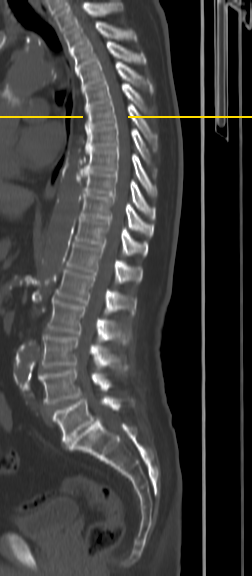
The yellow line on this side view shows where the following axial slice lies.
Level: T6.
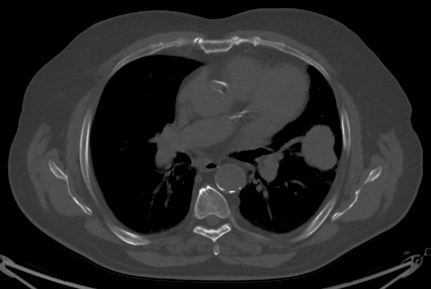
Axial CT, bone window.
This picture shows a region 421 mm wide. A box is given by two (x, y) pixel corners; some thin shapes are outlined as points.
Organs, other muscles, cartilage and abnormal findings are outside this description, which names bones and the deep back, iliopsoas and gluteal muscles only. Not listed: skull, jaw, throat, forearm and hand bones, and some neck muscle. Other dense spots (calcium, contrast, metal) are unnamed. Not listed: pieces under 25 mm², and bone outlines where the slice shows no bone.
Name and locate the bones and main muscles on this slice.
| Structure | Location |
|---|---|
| part of T5 | (213, 244)-(218, 254) |
| T6 vertebra | (194, 186)-(229, 219) and (193, 225)-(230, 240) |
| left 4th rib | outline (281, 44) (294, 49) (317, 63) (328, 74) (329, 79) (314, 66) (280, 49) |
| left 5th rib | (342, 113)-(350, 153) |
| left 6th rib | outline (333, 200) (328, 214) (314, 231) (300, 240) (291, 241) (300, 235) |
| left 7th rib | (231, 216)-(246, 232) and (252, 234)-(264, 239) |
| right 4th rib | (109, 49)-(146, 77) |
| right 5th rib | outline (87, 116) (88, 177) (95, 200) (86, 186) (80, 165) (80, 139) |
| right 6th rib | (112, 228)-(150, 245) |
| sternum | (200, 39)-(232, 52) |
| left scapula | (332, 188)-(360, 220) and (363, 167)-(380, 184) |
| right scapula | outline (49, 162) (54, 163) (67, 176) (69, 190) (81, 204) (91, 211) (90, 214) (75, 202) (68, 191) (66, 182) (53, 174) |
| left deep back muscles | (220, 235)-(257, 256) |
| right deep back muscles | (171, 236)-(209, 255) |